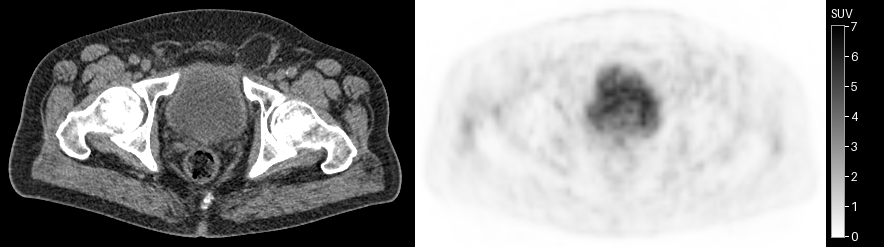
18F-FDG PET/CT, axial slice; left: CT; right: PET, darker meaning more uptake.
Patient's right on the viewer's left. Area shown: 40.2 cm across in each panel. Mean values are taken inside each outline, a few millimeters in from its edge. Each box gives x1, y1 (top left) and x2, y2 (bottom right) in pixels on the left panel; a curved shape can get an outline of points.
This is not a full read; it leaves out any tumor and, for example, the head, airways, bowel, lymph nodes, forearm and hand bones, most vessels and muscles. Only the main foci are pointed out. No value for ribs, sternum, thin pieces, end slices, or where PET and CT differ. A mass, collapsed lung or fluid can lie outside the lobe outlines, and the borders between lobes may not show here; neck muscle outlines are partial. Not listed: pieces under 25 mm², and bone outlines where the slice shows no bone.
Pelvic level.
[{"structure": "urinary bladder", "location": "x1=166 y1=63 x2=245 y2=137", "uptake": "peak SUV 5.8 in this picture"}, {"structure": "left femoral artery", "location": "x1=285 y1=67 x2=297 y2=76"}, {"structure": "right femoral artery", "location": "x1=128 y1=55 x2=138 y2=63"}, {"structure": "left femoral vein", "location": "x1=275 y1=69 x2=284 y2=80"}, {"structure": "right femoral vein", "location": "x1=141 y1=60 x2=151 y2=69"}, {"structure": "left gluteus maximus", "location": "x1=224 y1=166 x2=375 y2=219", "uptake": "SUVmean 0.6"}, {"structure": "right gluteus maximus", "location": "x1=41 y1=155 x2=178 y2=219", "uptake": "SUVmean 0.6"}, {"structure": "left iliopsoas", "location": "x1=293 y1=72 x2=331 y2=114", "uptake": "SUVmean 0.8"}, {"structure": "right iliopsoas", "location": "x1=96 y1=57 x2=127 y2=79", "uptake": "SUVmean 0.8"}, {"structure": "left acetabulum, superior pubic ramus and ischium", "location": "outline 242,77 283,95 281,105 276,105 267,115 267,125 271,124 274,133 295,151 294,156 273,163 254,177 248,174 258,160 261,148 261,109 244,93", "uptake": "SUVmean 1.0"}, {"structure": "right hip bone around the acetabulum", "location": "outline 176,72 180,77 174,91 159,97 155,103 149,150 157,168 150,170 111,137 134,129 142,112 147,113 147,104 143,97 136,96 133,84", "uptake": "SUVmean 0.9"}, {"structure": "coccyx or lowest sacrum", "location": "x1=202 y1=197 x2=209 y2=206"}, {"structure": "left femur", "location": "x1=271 y1=99 x2=356 y2=173", "uptake": "SUVmean 0.5"}, {"structure": "right femur", "location": "x1=56 y1=86 x2=142 y2=158", "uptake": "SUVmean 0.6"}]